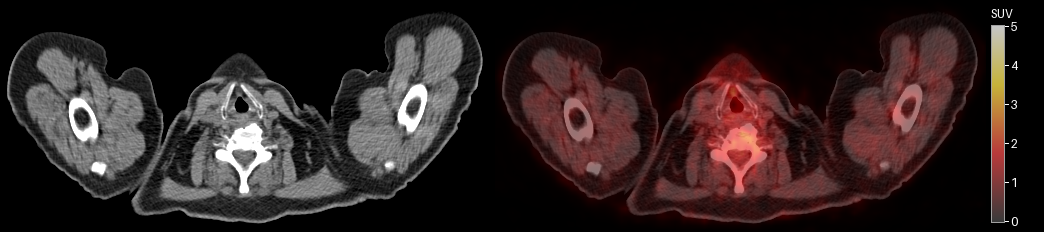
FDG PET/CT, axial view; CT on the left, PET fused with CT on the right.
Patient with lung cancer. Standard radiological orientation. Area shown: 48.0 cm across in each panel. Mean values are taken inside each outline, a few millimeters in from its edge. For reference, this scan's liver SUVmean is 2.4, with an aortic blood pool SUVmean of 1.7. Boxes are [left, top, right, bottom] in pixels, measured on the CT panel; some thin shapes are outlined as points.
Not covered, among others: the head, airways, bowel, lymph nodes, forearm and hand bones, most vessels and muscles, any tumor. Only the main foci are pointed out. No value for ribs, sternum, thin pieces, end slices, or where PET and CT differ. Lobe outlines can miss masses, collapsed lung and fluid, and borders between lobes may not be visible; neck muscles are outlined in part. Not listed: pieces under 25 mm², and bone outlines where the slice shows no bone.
The slice passes through the middle of the neck.
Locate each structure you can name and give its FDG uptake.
Structures:
Left deep back muscles (part): [250, 164, 277, 189]; SUVmean 0.9
Right deep back muscles (part): [207, 164, 234, 187]; SUVmean 0.8
Left humerus: [398, 83, 426, 133]; SUVmean 0.8
Right humerus: [69, 97, 97, 142]; SUVmean 0.6
Left scapula: [385, 162, 394, 169]
Right scapula: [90, 162, 105, 174]
Cervical vertebrae (parts of three levels): [236, 124, 257, 132] and outline 259,130 264,138 260,144 263,147 275,146 265,149 270,157 251,169 246,178 247,190 242,192 239,171 233,164 219,158 229,155 228,141 223,136 229,138 236,132 245,138 253,138 and [216, 150, 228, 157]